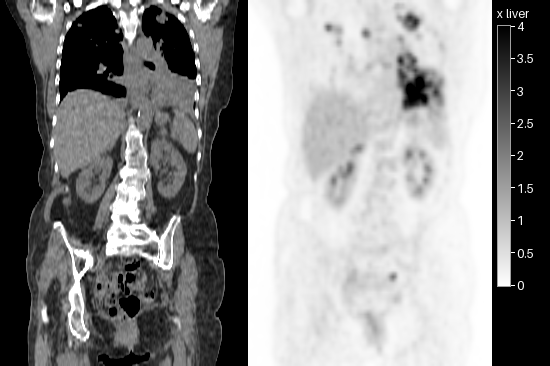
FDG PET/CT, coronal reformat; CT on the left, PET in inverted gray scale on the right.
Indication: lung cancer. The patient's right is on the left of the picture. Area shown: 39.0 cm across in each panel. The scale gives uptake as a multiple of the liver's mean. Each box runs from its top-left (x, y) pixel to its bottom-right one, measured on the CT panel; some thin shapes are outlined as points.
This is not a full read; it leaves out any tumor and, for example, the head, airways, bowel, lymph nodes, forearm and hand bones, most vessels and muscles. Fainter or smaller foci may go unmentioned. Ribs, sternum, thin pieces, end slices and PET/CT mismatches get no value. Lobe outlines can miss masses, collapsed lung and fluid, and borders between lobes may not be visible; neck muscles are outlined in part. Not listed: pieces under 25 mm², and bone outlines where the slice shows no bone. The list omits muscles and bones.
The plane lies in the middle of the trunk.
| Structure | Location | Uptake |
|---|---|---|
| right adrenal gland | (104, 144) to (113, 152) | - |
| left kidney | (150, 141) to (186, 196) | mean uptake 1.2 times the liver's |
| right kidney | (76, 156) to (112, 202) | mean uptake 1.3 times the liver's |
| liver | (54, 91) to (122, 177) | here 1.0 times the whole liver's mean |
| right lower lobe | (59, 56) to (125, 99) and (115, 59) to (122, 74) and (61, 66) to (75, 68) and (113, 50) to (122, 55) | mean uptake 0.5 times the liver's |
| right middle lobe | (60, 66) to (87, 77) | - |
| left upper lobe | (143, 6) to (195, 80) | mean uptake 0.4 times the liver's outside the focus |
| right upper lobe | (61, 6) to (122, 65) | mean uptake 0.4 times the liver's outside the foci |
| spleen | (173, 109) to (197, 152) and (161, 128) to (165, 134) and (156, 116) to (157, 121) | mean uptake 0.8 times the liver's |
| stomach | (158, 113) to (169, 124) | - |
| left atrium | (125, 75) to (143, 87) | - |
| aorta | (137, 100) to (151, 130) and (137, 38) to (151, 58) | mean uptake 0.8 times the liver's |
| inferior vena cava | (117, 100) to (124, 112) | - |
Increased uptake in or close to the left kidney lies at (160, 153) to (162, 155); peak uptake 2.1 times the liver's mean. On PET there is increased uptake at (99, 163) to (103, 171), in or next to the right kidney (peak uptake 2.4 times the liver's mean).
An area of increased uptake lies in the chest, left of the midline, next to the left upper lobe, covering (148, 50) to (195, 108); peak above 4 times the liver's mean, the top of the scale. Focal uptake in the left lung field, in or next to the left upper lobe, at (149, 13) to (172, 30): peak uptake 3.3 times the liver's mean. There is a focus of increased uptake at the edge of the right upper lobe (peak uptake 2.3 times the liver's mean), at (77, 25) to (84, 30). Focal uptake at the edge of the right upper lobe, at (114, 28) to (121, 37): peak uptake 2.2 times the liver's mean. Focal uptake at the edge of the left upper lobe, at (152, 38) to (154, 40): peak uptake 1.6 times the liver's mean.